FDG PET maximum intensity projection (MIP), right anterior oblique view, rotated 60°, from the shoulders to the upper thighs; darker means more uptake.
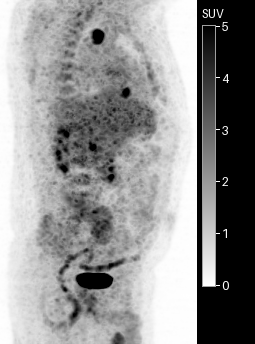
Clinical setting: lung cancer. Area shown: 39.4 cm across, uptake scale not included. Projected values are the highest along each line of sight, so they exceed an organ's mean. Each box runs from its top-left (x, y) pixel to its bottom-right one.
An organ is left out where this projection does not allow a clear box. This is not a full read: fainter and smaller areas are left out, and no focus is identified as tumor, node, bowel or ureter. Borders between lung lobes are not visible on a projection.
Visible uptake, head to foot:
Liver: (46, 84) to (162, 173); projected value about SUV 3.0
Right kidney: (48, 118) to (77, 179); peak above SUV 5, the top of the scale
Left kidney: (82, 133) to (122, 188); peak above SUV 5, the top of the scale
Urinary bladder: (74, 265) to (115, 294); peak above SUV 5, the top of the scale
There is a focus of increased uptake in the left lung field, in or next to the left upper lobe (peak above SUV 5, the top of the scale), at (91, 29) to (105, 44).
Further increased uptake at (70, 298) to (81, 320), (106, 260) to (123, 269) and (81, 265) to (93, 270) (brightest of these: peak above SUV 5, the top of the scale) lies outside the named organs, though on this projection it may overlap them.